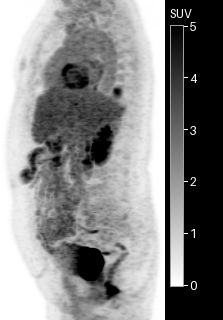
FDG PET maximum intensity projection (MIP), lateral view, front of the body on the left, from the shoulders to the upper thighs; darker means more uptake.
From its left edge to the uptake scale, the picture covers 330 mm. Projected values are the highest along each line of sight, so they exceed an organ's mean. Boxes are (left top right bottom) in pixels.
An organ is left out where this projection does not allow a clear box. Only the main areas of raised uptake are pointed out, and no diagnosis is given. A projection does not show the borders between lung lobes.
Organs that stand out:
- Heart: (39 51 102 97); peak over SUV 5, where the scale ends
- Liver: (28 77 125 160); projected value about SUV 3.5
- Urinary bladder: (49 243 105 282); peak over SUV 5, where the scale ends
- Kidney region: (81 121 113 168); peak over SUV 5, where the scale ends
A focus of increased uptake lies at the level of the chest, at (114 88 119 94); peak over SUV 5, where the scale ends. Focal uptake at the level of the pelvis, at (89 273 102 284): peak SUV 4.7 in this picture.
Further areas of uptake project over the abdomen or pelvis at (103 280 119 299), (81 155 91 164) and (51 156 60 166); brightest of these: peak over SUV 5, where the scale ends.